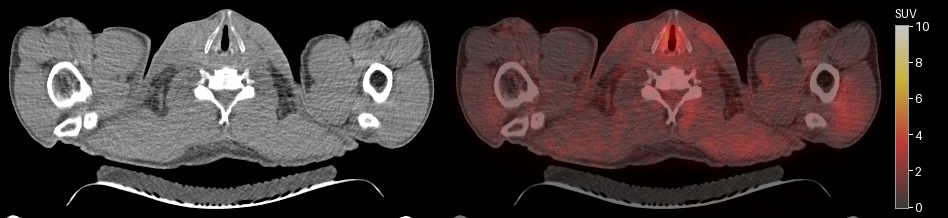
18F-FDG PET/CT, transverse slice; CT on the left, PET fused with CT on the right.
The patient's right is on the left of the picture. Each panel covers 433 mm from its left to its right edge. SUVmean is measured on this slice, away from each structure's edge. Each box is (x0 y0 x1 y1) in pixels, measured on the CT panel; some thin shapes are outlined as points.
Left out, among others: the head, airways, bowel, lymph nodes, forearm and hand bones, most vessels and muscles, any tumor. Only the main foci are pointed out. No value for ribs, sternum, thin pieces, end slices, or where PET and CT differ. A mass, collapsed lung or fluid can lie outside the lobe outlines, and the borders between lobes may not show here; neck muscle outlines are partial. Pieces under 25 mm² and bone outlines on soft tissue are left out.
Level of the lower cervical spine.
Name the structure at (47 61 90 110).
Right humerus, mean SUV 0.8.
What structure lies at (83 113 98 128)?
Right clavicle.
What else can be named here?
Left humerus: (363 63 391 103); mean SUV 0.7
Cervical vertebrae (parts of two levels): (199 68 253 89) and (194 85 212 96) and (242 87 253 93) and (197 93 253 122); mean SUV 2.0
Left paraspinal muscles (part): (233 106 252 131); mean SUV 2.4
Left scapula: (359 113 379 128)
Right paraspinal muscles (part): (189 106 214 133); mean SUV 1.1
Right scapula: (54 109 84 136); mean SUV 0.9
A focus of increased uptake lies in the lower neck, near the midline, in front of the spine, at (211 25 236 56); SUV up to 4.8 here. There is a focus of increased uptake in the left arm or shoulder (SUV up to 2.8 here), at (392 100 397 117).